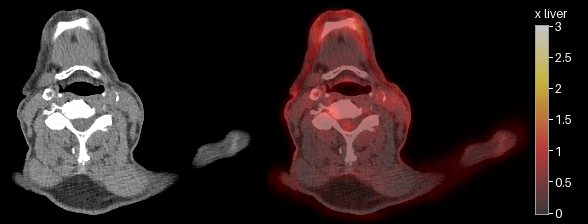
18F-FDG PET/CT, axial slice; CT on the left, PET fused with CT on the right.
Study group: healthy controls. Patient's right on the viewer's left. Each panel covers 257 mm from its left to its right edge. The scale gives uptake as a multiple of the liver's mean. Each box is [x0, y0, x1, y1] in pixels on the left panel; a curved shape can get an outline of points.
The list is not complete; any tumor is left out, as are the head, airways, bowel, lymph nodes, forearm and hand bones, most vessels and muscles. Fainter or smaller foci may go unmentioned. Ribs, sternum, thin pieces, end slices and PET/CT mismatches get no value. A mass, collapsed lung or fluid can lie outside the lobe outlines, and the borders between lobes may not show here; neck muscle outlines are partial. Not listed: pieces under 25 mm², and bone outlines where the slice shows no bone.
Level of the middle cervical spine.
Cervical vertebrae (parts of two levels) [61, 100, 92, 118] and [44, 103, 58, 113] and outline 53,113 65,117 79,133 88,131 96,119 106,114 111,114 111,124 89,134 85,140 88,159 78,161 78,137 65,126 52,121 50,116 and [46, 120, 62, 129]: mean uptake 0.6 times the liver's.